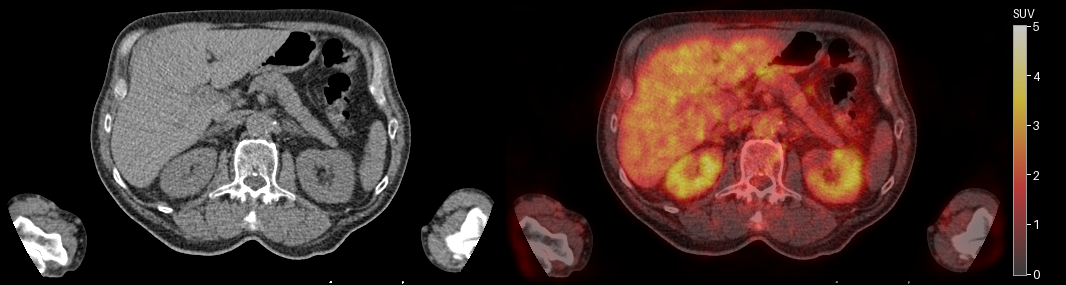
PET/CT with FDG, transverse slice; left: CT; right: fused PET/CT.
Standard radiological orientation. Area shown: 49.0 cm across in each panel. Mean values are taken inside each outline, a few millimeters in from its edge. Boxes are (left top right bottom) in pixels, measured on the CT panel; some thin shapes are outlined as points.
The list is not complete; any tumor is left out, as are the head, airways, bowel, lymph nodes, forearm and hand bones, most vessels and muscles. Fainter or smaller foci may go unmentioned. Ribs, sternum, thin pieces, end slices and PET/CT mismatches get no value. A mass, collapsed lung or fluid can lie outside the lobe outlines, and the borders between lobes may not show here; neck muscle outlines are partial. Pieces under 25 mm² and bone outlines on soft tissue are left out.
Abdominal level.
| Structure | Location | Uptake |
|---|---|---|
| left adrenal | (285 120 305 134) | - |
| right adrenal | (208 126 216 134) | - |
| left kidney | (297 149 354 202) | mean SUV 2.6, similar to the liver |
| right kidney | (160 148 216 196) | mean SUV 3.1, above the liver |
| liver | (111 26 288 187) | mean SUV 2.4 |
| pancreas | outline 272,71 284,75 293,85 301,104 327,129 333,142 325,142 306,131 278,101 276,91 249,88 257,75 | mean SUV 1.8, below the liver |
| spleen | (360 122 385 188) | - |
| stomach with its contents | (254 32 319 73) | mean SUV 0.7, well below the liver |
| aorta | (246 112 271 134) | mean SUV 2.3, similar to the liver |
| IVC | (214 112 236 122) | - |
| portal or splenic vein | (192 86 228 102) and (263 89 271 94) | - |
| left paraspinal muscles | (260 200 325 242) | mean SUV 0.8 |
| right paraspinal muscles | (178 199 245 236) | mean SUV 0.7 |
| left psoas muscle | (280 152 294 187) | mean SUV 0.8 |
| right psoas muscle | (215 152 227 182) | - |
| left humerus | (446 208 486 252) | mean SUV 0.3 |
| right humerus | (14 217 67 264) | mean SUV 0.3 |
| vertebrae (parts of two levels) | (211 140 294 199) and (248 212 253 221) | mean SUV 1.8 |
| right ribs | (105 114 110 130) and (114 169 124 187) and (158 206 171 211) | - |
| left ribs | (389 119 398 136) and (375 175 387 193) | - |